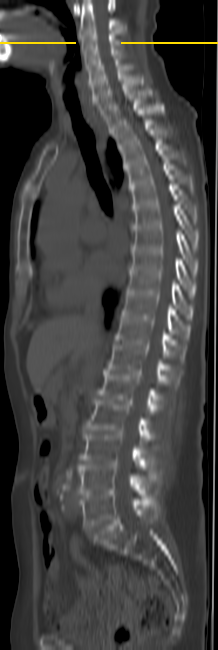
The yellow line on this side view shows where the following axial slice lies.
The line runs through the body of C3.
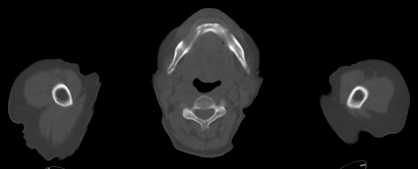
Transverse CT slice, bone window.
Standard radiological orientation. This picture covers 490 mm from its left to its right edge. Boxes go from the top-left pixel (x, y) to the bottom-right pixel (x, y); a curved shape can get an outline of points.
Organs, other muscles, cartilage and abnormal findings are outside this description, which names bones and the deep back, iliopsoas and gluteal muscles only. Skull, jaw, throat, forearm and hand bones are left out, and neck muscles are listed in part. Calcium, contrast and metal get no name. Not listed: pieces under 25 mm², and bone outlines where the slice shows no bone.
Anatomy:
C3 vertebra: (183, 95) to (226, 129)
Left humerus: (347, 85) to (369, 108)
Right humerus: (51, 83) to (72, 107)